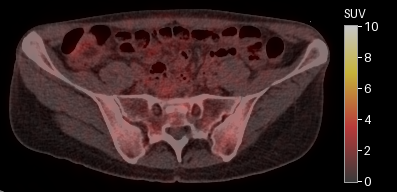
PET/CT with FDG, transverse slice; PET fused with CT.
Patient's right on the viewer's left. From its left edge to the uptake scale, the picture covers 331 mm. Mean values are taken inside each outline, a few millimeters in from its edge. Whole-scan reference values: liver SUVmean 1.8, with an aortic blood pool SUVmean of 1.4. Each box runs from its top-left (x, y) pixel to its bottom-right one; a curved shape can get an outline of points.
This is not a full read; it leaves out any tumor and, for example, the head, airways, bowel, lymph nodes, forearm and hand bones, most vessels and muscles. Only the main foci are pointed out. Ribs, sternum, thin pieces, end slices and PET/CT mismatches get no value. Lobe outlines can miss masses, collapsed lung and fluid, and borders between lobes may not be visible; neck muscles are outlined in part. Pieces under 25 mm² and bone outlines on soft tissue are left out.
Pelvis.
The right iliac artery is at (131, 63) to (139, 69). Left iliac vein at (207, 75) to (218, 88). The right iliac vein is at (134, 69) to (143, 79). Left deep back muscles (184, 146) to (213, 166): SUVmean 0.6. Right deep back muscles (145, 146) to (173, 166): SUVmean 0.6. The right gluteus maximus is at outline (54, 115) (62, 115) (95, 130) (109, 141) (112, 153) (63, 131) (54, 122), SUVmean 0.5. Left gluteus medius outline (311, 67) (318, 67) (318, 73) (300, 96) (266, 128) (250, 136) (248, 126) (259, 101) (271, 90): SUVmean 0.5. Right gluteus medius, outline (22, 63) (29, 63) (45, 77) (92, 104) (106, 129) (96, 128) (37, 99) (23, 80), SUVmean 0.6. The left iliopsoas is at (216, 58) to (298, 93), SUVmean 0.9. Right iliopsoas, (53, 57) to (133, 93), SUVmean 0.8. Left ilium outline (314, 38) (320, 38) (326, 44) (326, 60) (274, 83) (260, 94) (250, 110) (235, 154) (224, 160) (213, 153) (211, 135) (214, 127) (236, 111) (239, 98) (255, 94) (289, 74) (301, 62): SUVmean 1.4. The right ilium is at outline (33, 30) (41, 37) (53, 65) (65, 77) (96, 94) (115, 95) (113, 100) (119, 114) (135, 127) (141, 140) (143, 156) (133, 163) (125, 160) (114, 145) (96, 101) (42, 68) (25, 53) (23, 38), SUVmean 1.3. Sacrum (116, 94) to (238, 159): SUVmean 1.3.